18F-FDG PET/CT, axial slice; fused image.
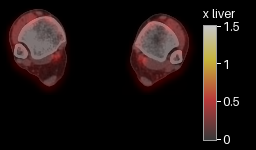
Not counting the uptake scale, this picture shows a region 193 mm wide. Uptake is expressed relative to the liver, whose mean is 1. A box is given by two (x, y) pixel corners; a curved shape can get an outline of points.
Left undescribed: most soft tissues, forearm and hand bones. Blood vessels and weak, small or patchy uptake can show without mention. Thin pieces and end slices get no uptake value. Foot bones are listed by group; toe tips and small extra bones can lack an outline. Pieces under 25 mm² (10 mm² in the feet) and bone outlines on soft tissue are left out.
Lower legs.
On this slice:
- Left fibula: (169, 50)-(181, 63)
- Right fibula: (14, 43)-(27, 58)
- Left tibia: (136, 21)-(178, 61); about 0.1 x liver
- Right tibia: (18, 16)-(64, 58); about 0.1 x liver